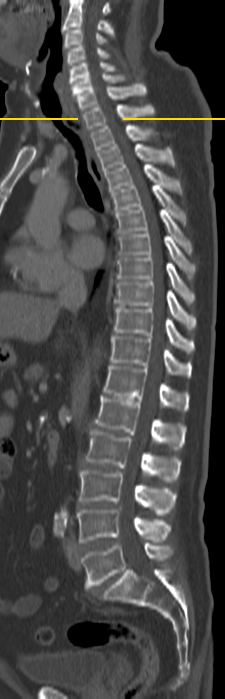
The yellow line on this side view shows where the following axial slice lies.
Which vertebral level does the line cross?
The slice is at T1.
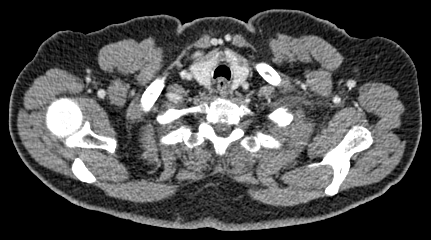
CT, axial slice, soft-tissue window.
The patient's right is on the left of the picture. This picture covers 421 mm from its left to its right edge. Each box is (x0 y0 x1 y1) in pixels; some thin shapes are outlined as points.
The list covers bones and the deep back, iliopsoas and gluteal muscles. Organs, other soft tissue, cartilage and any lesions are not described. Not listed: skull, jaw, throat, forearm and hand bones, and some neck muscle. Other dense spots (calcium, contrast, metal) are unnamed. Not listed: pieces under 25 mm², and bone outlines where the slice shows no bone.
| Structure | Location |
|---|---|
| T1 vertebra | (207 100 238 123) and outline 204,129 212,129 215,136 221,138 229,137 232,132 236,134 241,132 241,136 228,143 223,154 219,156 213,141 202,134 |
| part of T2 | (185 124 211 146) and (242 137 258 151) |
| left 1st rib | (269 109 291 125) |
| left 2nd rib | (257 132 279 146) |
| right 1st rib | (158 108 200 122) |
| right 2nd rib | (162 127 189 142) |
| left clavicle | (256 63 280 85) |
| right clavicle | (141 77 163 111) |
| right humerus | (46 98 84 139) |
| left scapula | (321 127 371 194) |
| right scapula | (63 120 115 151) and (72 158 94 182) |
| left deep back muscles | (225 144 254 176) |
| right deep back muscles | (182 143 212 173) |